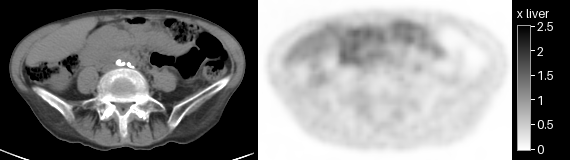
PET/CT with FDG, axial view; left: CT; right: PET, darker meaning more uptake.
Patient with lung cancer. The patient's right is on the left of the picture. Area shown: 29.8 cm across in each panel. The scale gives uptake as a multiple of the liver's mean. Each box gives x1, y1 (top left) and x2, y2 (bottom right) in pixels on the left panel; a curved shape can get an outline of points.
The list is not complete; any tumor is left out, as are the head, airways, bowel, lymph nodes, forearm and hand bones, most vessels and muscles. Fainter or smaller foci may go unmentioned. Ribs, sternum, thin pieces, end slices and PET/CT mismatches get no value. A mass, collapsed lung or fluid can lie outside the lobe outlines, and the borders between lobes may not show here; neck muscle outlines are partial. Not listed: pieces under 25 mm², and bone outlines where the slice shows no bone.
Lower abdomen, at the iliac crests.
Right kidney at x1=54 y1=78 x2=67 y2=89. Liver, x1=27 y1=20 x2=89 y2=62, mean uptake on this slice 1.0 times the whole liver's mean. The left common iliac artery is at x1=127 y1=60 x2=134 y2=66. Right common iliac artery: x1=117 y1=59 x2=125 y2=64. Left paraspinal muscles, x1=130 y1=121 x2=166 y2=144, about 0.4 x liver. Right paraspinal muscles x1=72 y1=115 x2=119 y2=144: about 0.3 x liver. The left psoas muscle is at x1=152 y1=71 x2=174 y2=90, about 0.3 x liver. Right psoas muscle, x1=77 y1=66 x2=97 y2=92, about 0.3 x liver. Left iliac bone, outline 225,78 228,80 222,88 198,100 174,127 170,126 168,121 175,106, about 0.4 x liver. Right iliac bone: outline 35,88 40,88 64,102 70,107 70,114 63,115 41,97. Vertebrae (parts of two levels), x1=100 y1=69 x2=144 y2=85 and outline 143,93 160,103 163,110 151,111 147,119 132,112 127,117 124,136 120,131 119,116 130,109 135,103 133,101 111,101 114,109 103,118 96,109 83,106 85,101 99,94 132,97, about 0.6 x liver.